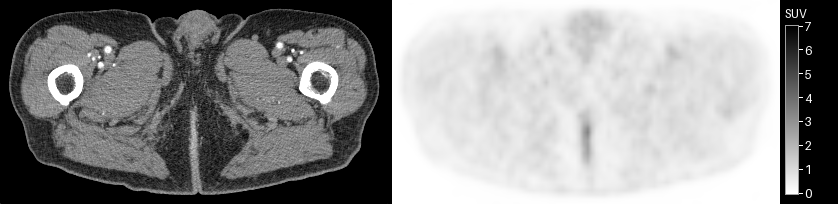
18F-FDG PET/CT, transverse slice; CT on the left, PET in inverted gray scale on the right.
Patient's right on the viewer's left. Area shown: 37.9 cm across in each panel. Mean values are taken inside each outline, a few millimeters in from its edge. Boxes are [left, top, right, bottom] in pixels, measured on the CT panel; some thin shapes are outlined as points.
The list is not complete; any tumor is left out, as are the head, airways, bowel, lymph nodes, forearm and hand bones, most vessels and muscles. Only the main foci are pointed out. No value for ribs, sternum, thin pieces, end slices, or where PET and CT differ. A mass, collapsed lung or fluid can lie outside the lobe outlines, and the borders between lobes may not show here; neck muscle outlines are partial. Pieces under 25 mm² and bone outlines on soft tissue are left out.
Upper thighs.
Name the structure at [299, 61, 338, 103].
Left femur, SUVmean 0.9.
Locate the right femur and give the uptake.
At [47, 64, 83, 105]; SUVmean 0.7.
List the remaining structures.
Right gluteus maximus: [58, 121, 163, 174]; SUVmean 0.7
Left gluteus maximus: [228, 119, 328, 177]; SUVmean 0.8